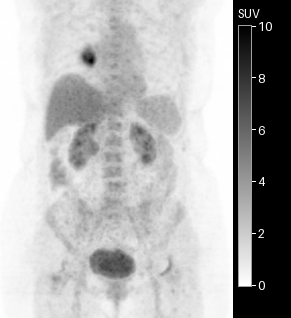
FDG PET of the trunk, maximum intensity projection, anterior view, shoulders to thighs, in inverted gray scale.
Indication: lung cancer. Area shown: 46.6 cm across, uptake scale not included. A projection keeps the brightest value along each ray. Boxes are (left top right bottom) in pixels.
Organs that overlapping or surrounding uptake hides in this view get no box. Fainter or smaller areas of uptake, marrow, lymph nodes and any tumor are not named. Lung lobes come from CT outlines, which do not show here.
Liver, (43 75 126 146), projected value about SUV 4.2. Spleen, (130 92 181 137), projected value about SUV 2.8. Left kidney (126 118 159 167): peak SUV 6.7 in this picture. Right kidney (65 119 100 174): peak SUV 6.9 in this picture. The urinary bladder is at (92 250 133 278), peak SUV 7.5 in this picture.
Focal uptake in the chest, right of the midline, at (81 49 95 66): peak above SUV 10, the top of the scale.